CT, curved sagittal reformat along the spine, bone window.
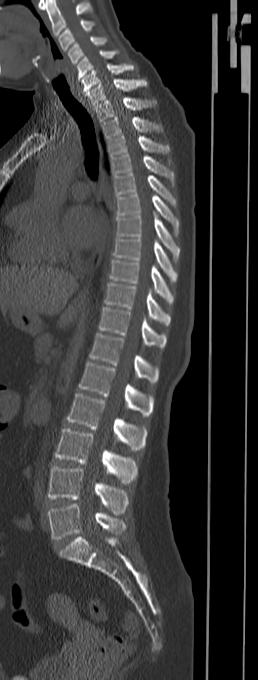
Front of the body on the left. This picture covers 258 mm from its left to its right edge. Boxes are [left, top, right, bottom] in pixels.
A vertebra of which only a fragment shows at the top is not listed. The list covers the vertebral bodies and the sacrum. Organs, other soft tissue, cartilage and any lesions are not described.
[{"structure": "C2", "location": "[45, 0, 65, 34] (only partly shown)"}, {"structure": "C3", "location": "[60, 32, 72, 46]"}, {"structure": "C4", "location": "[69, 45, 80, 60]"}, {"structure": "C5", "location": "[78, 59, 90, 74]"}, {"structure": "C6", "location": "[83, 73, 98, 85]"}, {"structure": "C7", "location": "[89, 89, 105, 101]"}, {"structure": "T1", "location": "[96, 102, 112, 118]"}, {"structure": "T2", "location": "[103, 121, 119, 135]"}, {"structure": "T3", "location": "[108, 138, 125, 154]"}, {"structure": "T4", "location": "[111, 156, 130, 173]"}, {"structure": "T5", "location": "[114, 176, 135, 194]"}, {"structure": "T6", "location": "[117, 196, 139, 215]"}, {"structure": "T7", "location": "[117, 218, 141, 236]"}, {"structure": "T8", "location": "[115, 239, 141, 259]"}, {"structure": "T9", "location": "[111, 260, 138, 282]"}, {"structure": "T10", "location": "[106, 284, 135, 306]"}, {"structure": "T11", "location": "[100, 310, 129, 332]"}, {"structure": "T12", "location": "[91, 333, 122, 363]"}, {"structure": "L1", "location": "[80, 363, 114, 393]"}, {"structure": "L2", "location": "[68, 394, 104, 428]"}, {"structure": "L3", "location": "[56, 429, 92, 461]"}, {"structure": "L4", "location": "[48, 467, 83, 497]"}, {"structure": "L5", "location": "[49, 504, 80, 538]"}, {"structure": "sacrum and coccyx", "location": "[59, 537, 161, 653]"}]